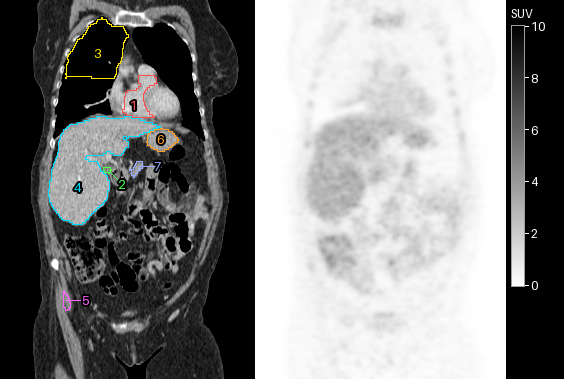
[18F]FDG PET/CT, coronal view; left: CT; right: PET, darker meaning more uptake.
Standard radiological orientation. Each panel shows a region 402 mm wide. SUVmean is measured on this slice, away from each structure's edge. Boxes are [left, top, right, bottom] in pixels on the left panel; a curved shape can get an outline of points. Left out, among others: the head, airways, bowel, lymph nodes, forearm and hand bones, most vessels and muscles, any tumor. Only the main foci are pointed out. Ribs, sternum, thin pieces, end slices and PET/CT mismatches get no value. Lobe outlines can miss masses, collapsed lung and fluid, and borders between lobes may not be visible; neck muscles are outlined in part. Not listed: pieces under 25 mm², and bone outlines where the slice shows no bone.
The plane lies in the front part of the trunk.
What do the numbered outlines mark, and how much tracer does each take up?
1: right ventricle, SUVmean 1.6
2: gallbladder
3: right upper lobe, SUVmean 0.5
4: liver, SUVmean 2.8
5: right iliopsoas
6: stomach, SUVmean 2.6
7: pancreas
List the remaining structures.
Left lower lobe: [183, 122, 203, 138]
Right middle lobe: [66, 77, 112, 110]; SUVmean 0.5
Left upper lobe: [133, 24, 199, 123]; SUVmean 0.4
Myocardium: [144, 84, 180, 119]; SUVmean 1.4
Right atrium: [106, 77, 124, 112]; SUVmean 1.5
Left ventricle: [155, 90, 176, 115]; SUVmean 1.7
Aorta: [118, 58, 128, 78]
Portal and splenic vein: [86, 152, 112, 160]
Pulmonary artery: [136, 64, 154, 74]; SUVmean 1.4
Right ilium: [51, 259, 57, 269]
Right pubic bone near the pubic tubercle: [113, 323, 124, 327]
Sternum: [115, 9, 149, 25]
Right ribs: [87, 21, 92, 25] and [73, 36, 77, 40] and [65, 49, 68, 55] and [60, 68, 64, 72] and [57, 83, 61, 87] and [53, 99, 57, 106] and [52, 120, 54, 127] and [49, 139, 53, 145]
Left ribs: [168, 23, 175, 29] and [183, 39, 187, 44] and [190, 54, 194, 61] and [192, 73, 195, 80] and [194, 90, 198, 95] and [200, 109, 202, 115] and [203, 129, 206, 138]
There is also increased uptake at [72, 255, 75, 260] (peak SUV 4.3 in this picture), outside the named organs.